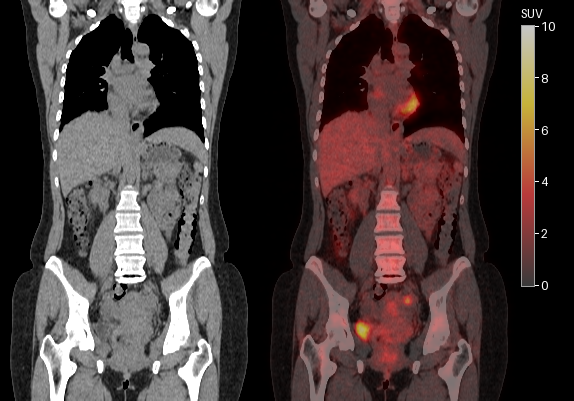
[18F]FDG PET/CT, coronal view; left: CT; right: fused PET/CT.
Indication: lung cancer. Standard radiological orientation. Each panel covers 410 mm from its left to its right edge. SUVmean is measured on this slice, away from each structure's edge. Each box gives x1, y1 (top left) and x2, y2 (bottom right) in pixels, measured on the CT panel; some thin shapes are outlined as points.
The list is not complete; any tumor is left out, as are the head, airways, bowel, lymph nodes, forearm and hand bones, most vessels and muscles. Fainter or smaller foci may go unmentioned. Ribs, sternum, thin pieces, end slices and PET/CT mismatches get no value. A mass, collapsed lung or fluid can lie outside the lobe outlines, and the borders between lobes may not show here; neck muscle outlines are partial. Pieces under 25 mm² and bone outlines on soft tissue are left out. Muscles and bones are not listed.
The plane lies in the middle of the trunk.
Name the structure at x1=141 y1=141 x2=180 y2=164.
Stomach, SUVmean about 1.2, below the liver.
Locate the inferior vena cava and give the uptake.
At x1=115 y1=112 x2=128 y2=134 and x1=112 y1=156 x2=125 y2=175; SUVmean about 1.5, below the liver.
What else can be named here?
Aorta: x1=124 y1=129 x2=140 y2=183 and x1=132 y1=43 x2=149 y2=55; SUVmean about 1.6, below the liver
Right lower lobe: outline 89,103 106,105 106,108 99,108 97,111 84,111 67,121 60,130 61,116 76,111
Spleen: x1=180 y1=131 x2=203 y2=158 and x1=193 y1=161 x2=201 y2=171; SUVmean about 1.6, below the liver
Myocardium: x1=146 y1=99 x2=154 y2=111; peak SUV 6.3 in this picture
Left lower lobe: x1=143 y1=75 x2=203 y2=141; SUVmean about 0.5, well below the liver
Right middle lobe: x1=62 y1=79 x2=106 y2=115; SUVmean about 0.4, well below the liver
Liver: x1=57 y1=112 x2=128 y2=196 and x1=146 y1=129 x2=186 y2=145; SUVmean about 2.3
Pulmonary artery: x1=116 y1=64 x2=135 y2=72 and x1=137 y1=60 x2=151 y2=68; SUVmean about 1.4, below the liver
Pancreas: x1=152 y1=165 x2=181 y2=175; SUVmean about 2.0, similar to the liver
Right upper lobe: x1=65 y1=15 x2=123 y2=85; SUVmean about 0.4, well below the liver
Right adrenal gland: x1=108 y1=172 x2=113 y2=175
Left upper lobe: x1=138 y1=15 x2=198 y2=87; SUVmean about 0.5, well below the liver
Right atrium: x1=108 y1=94 x2=125 y2=113; SUVmean about 1.2, below the liver
Left iliac vein: x1=146 y1=281 x2=154 y2=291
Right iliac vein: x1=102 y1=275 x2=111 y2=291
Left adrenal gland: x1=141 y1=165 x2=150 y2=179
Right kidney: x1=89 y1=189 x2=97 y2=203
Left atrium: x1=115 y1=75 x2=147 y2=106; SUVmean about 1.4, below the liver
There is also increased uptake at x1=144 y1=298 x2=149 y2=303 (peak SUV 5.2 in this picture), outside the named organs. Uptake is also increased at x1=96 y1=322 x2=109 y2=338 (peak SUV 8.5 in this picture).